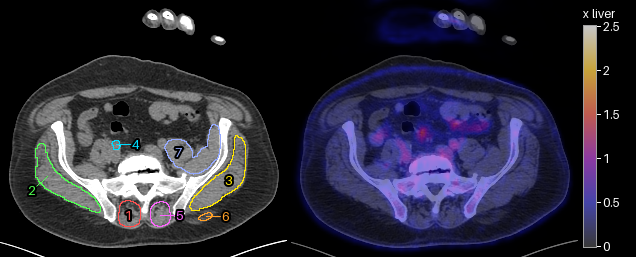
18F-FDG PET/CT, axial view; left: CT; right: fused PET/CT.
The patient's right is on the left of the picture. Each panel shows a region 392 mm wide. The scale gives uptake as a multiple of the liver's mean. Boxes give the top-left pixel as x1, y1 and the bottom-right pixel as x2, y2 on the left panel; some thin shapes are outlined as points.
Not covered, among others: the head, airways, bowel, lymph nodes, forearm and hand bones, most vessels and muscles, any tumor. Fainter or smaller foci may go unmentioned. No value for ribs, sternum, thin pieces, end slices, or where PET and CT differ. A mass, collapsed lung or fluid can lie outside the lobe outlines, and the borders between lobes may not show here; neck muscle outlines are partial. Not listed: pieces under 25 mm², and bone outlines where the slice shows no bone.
The slice passes through the pelvis.
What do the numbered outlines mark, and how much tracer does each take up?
1: right deep back muscles, mean uptake 0.2 times the liver's
2: right gluteus medius, mean uptake 0.2 times the liver's
3: left gluteus medius, mean uptake 0.2 times the liver's
4: right iliac artery
5: left deep back muscles, mean uptake 0.2 times the liver's
6: left gluteus maximus
7: left iliopsoas, mean uptake 0.3 times the liver's
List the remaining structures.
Left iliac artery: x1=157 y1=138 x2=166 y2=148
Left iliac vein: x1=144 y1=145 x2=162 y2=159; mean uptake 0.8 times the liver's
Right iliac vein: x1=112 y1=150 x2=121 y2=161
Right gluteus minimus: x1=49 y1=135 x2=62 y2=172; mean uptake 0.3 times the liver's
Right iliopsoas: x1=65 y1=136 x2=112 y2=178; mean uptake 0.4 times the liver's
Left ilium: outline 221,118 231,123 226,136 226,157 220,167 192,193 185,205 184,214 176,217 173,207 184,193 189,179 206,173 219,157; mean uptake 0.6 times the liver's
Right ilium: outline 56,122 62,123 64,154 68,166 80,178 97,180 106,192 107,199 115,206 115,218 111,222 105,217 94,194 68,174 58,160 57,139 51,126; mean uptake 0.6 times the liver's
Sacrum: x1=102 y1=171 x2=185 y2=208; mean uptake 0.6 times the liver's
Vertebra: x1=121 y1=157 x2=159 y2=172; mean uptake 0.7 times the liver's